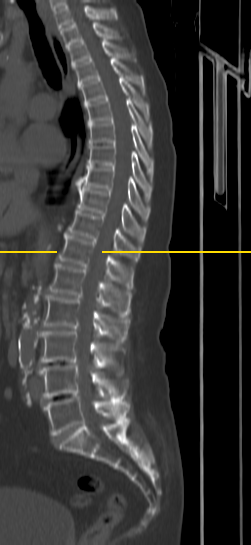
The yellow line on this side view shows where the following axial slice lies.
Level: T12.
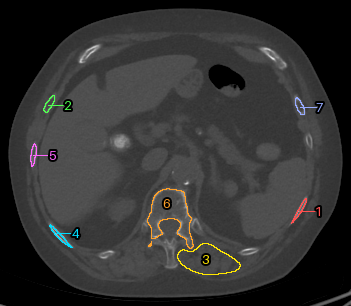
CT, axial slice, bone window.
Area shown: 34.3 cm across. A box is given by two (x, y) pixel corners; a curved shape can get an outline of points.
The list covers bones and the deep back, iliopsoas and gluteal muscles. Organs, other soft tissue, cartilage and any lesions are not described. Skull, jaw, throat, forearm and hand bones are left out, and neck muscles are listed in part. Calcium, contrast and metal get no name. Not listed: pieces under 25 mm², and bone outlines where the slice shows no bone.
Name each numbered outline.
1: left 10th rib
2: right 8th rib
3: left deep back muscles
4: right 10th rib
5: right 9th rib
6: T12 vertebra
7: left 8th rib
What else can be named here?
Part of T11: outline (156, 239) (169, 242) (174, 239) (185, 242) (185, 244) (179, 243) (173, 251) (175, 267) (166, 267) (166, 252) (161, 245) (152, 242)
Left 9th rib: (306, 134)-(312, 148)
Left 11th rib: (239, 248)-(257, 254)
Left 12th rib: (191, 218)-(201, 231)
Right 11th rib: (99, 250)-(113, 258)
Right deep back muscles: (98, 243)-(163, 276)